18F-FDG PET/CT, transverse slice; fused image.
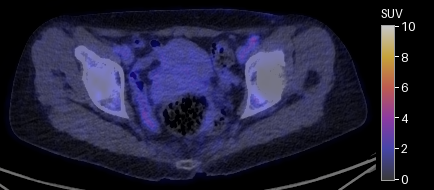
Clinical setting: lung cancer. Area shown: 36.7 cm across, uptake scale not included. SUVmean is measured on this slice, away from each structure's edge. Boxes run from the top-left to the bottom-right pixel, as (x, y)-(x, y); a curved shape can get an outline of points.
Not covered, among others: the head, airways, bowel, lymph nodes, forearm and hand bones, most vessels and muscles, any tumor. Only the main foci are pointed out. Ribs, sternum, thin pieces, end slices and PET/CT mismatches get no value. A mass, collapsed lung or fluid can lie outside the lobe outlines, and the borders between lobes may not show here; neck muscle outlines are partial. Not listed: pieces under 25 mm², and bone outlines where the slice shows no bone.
Pelvis.
| Structure | Location | Uptake |
|---|---|---|
| left external iliac or femoral artery | (248, 39)-(256, 47) | - |
| right external iliac or femoral artery | (117, 46)-(127, 51) | - |
| left external iliac or femoral vein | (236, 46)-(249, 61) | - |
| right external iliac or femoral vein | (122, 49)-(133, 64) | - |
| left gluteus maximus | outline (320, 93) (324, 94) (323, 109) (314, 120) (228, 155) (210, 153) (213, 146) (242, 130) | SUVmean 0.7 |
| right gluteus maximus | outline (42, 94) (62, 99) (126, 131) (159, 149) (165, 159) (157, 161) (118, 152) (59, 128) (51, 120) | SUVmean 0.7 |
| left gluteus medius | (303, 36)-(331, 96) | SUVmean 0.7 |
| right gluteus medius | (34, 38)-(66, 98) | SUVmean 0.8 |
| left gluteus minimus | (290, 43)-(308, 91) | SUVmean 0.7 |
| right gluteus minimus | (58, 39)-(87, 98) | SUVmean 0.7 |
| left iliopsoas | (253, 29)-(290, 52) | SUVmean 0.8 |
| right iliopsoas | (76, 31)-(119, 61) | SUVmean 0.9 |
| left acetabulum | (242, 51)-(284, 117) | SUVmean 1.2 |
| right ilium and acetabulum | (75, 46)-(126, 117) | SUVmean 1.3 |
| coccyx or lowest sacrum | (177, 160)-(198, 169) | - |
| left femur | (257, 66)-(286, 92) | SUVmean 0.3 |